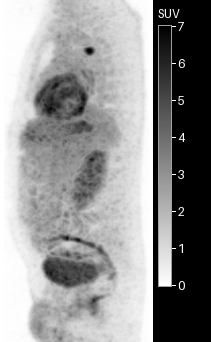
FDG PET of the trunk, maximum intensity projection, lateral view, front of the body on the left, from the shoulders to the upper thighs; darker means more uptake.
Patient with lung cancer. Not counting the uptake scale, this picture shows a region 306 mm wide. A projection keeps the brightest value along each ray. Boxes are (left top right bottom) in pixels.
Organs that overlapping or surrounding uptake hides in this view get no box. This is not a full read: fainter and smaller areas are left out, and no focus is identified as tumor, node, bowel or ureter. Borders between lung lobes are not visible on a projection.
Heart (32 65 95 122): peak over SUV 7, where the scale ends. The liver is at (15 98 119 191), projected value about SUV 3.1. Urinary bladder, (42 254 99 290), peak SUV 6.4 in this picture. Kidney region, (63 146 109 213), peak SUV 6.3 in this picture.
There is a focus of increased uptake at the level of the chest (peak over SUV 7, where the scale ends), at (83 46 95 56).
Further areas of uptake project over the abdomen or pelvis at (48 235 95 248), (88 296 101 309), (96 245 105 255) and (61 251 70 257); brightest of these: peak SUV 6.6 in this picture.